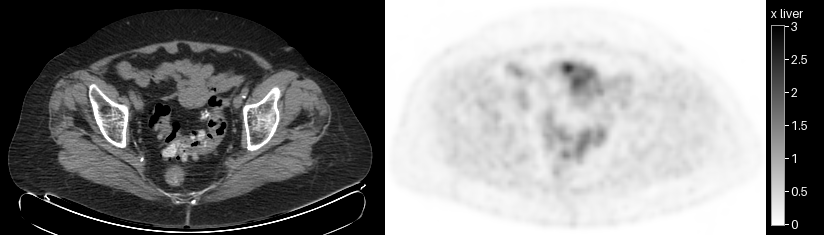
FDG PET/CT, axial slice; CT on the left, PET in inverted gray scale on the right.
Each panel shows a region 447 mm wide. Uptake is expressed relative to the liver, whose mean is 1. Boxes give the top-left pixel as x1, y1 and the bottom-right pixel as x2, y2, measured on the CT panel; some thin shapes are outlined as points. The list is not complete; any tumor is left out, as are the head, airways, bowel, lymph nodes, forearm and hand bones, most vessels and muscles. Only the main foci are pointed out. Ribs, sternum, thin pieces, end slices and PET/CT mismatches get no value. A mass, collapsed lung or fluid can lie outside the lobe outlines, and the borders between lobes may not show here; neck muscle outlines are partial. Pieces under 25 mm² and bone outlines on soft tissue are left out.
Pelvis.
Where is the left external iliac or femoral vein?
At x1=233 y1=96 x2=242 y2=108.
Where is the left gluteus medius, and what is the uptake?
At x1=286 y1=91 x2=323 y2=141; mean uptake 0.4 times the liver's.
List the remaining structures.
Right ilium: x1=89 y1=85 x2=127 y2=147; mean uptake 0.6 times the liver's
Right gluteus minimus: outline 77,86 84,91 85,103 97,125 99,135 90,129 76,108 73,89; mean uptake 0.5 times the liver's
Right gluteus maximus: x1=57 y1=134 x2=158 y2=199; mean uptake 0.4 times the liver's
Right iliopsoas: outline 83,75 92,76 108,84 127,98 128,104 122,106 113,101 95,85 83,81
Left gluteus minimus: x1=270 y1=88 x2=297 y2=142; mean uptake 0.4 times the liver's
Left gluteus maximus: x1=210 y1=137 x2=314 y2=198; mean uptake 0.3 times the liver's
Right external iliac vein: x1=133 y1=98 x2=142 y2=110
Left external iliac or femoral artery: x1=240 y1=89 x2=247 y2=98
Right gluteus medius: x1=51 y1=91 x2=82 y2=136; mean uptake 0.4 times the liver's
Coccyx or lowest sacrum: outline 210,187 212,187 201,193 193,203 190,198 188,201 176,202 172,197 160,191 167,194 187,195 201,192
Left ilium and acetabulum: x1=244 y1=88 x2=280 y2=150; mean uptake 0.4 times the liver's
Right external iliac artery: x1=129 y1=92 x2=135 y2=100
Left iliopsoas: x1=248 y1=72 x2=289 y2=103; mean uptake 0.4 times the liver's
Further areas of uptake in the abdomen or pelvis: x1=180 y1=65 x2=187 y2=71; peak uptake 2.4 times the liver's mean.